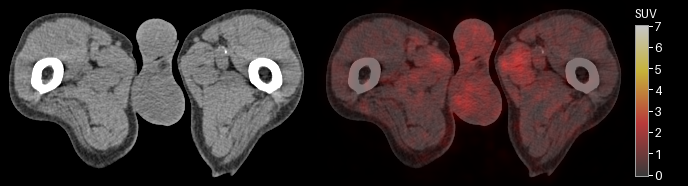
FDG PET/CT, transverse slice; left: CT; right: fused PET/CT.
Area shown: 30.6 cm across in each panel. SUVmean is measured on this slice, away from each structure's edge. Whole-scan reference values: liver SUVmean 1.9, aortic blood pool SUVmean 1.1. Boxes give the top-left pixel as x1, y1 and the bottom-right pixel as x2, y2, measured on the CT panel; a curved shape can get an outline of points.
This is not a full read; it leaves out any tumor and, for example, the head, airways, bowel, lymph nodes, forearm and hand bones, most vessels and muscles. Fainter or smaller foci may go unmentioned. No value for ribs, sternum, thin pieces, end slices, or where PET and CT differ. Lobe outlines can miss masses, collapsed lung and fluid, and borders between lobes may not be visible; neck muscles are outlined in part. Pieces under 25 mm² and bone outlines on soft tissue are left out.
Level of the upper thighs, below the pelvic bones.
| Structure | Location | Uptake |
|---|---|---|
| left gluteus maximus | x1=231 y1=101 x2=272 y2=149 | mean SUV 0.5 |
| left femur | x1=248 y1=57 x2=281 y2=93 | mean SUV 0.4 |
| right femur | x1=31 y1=57 x2=63 y2=93 | mean SUV 0.3 |